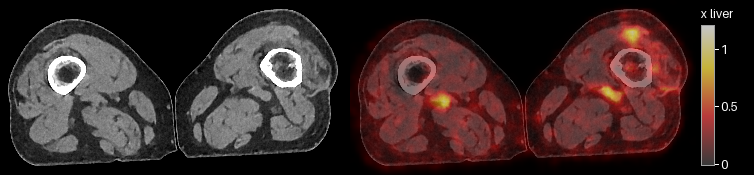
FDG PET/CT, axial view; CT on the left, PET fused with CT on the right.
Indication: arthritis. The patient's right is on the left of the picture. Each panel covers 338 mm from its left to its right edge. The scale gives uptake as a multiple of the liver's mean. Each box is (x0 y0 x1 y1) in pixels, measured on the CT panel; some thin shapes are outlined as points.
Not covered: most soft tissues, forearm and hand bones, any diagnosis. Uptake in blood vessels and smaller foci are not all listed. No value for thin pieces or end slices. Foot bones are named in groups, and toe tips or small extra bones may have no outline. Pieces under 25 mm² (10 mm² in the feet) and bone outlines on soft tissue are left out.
Thigh level.
Anatomy and uptake:
Left femur: (261 47 303 86); about 0.2 x liver
Right femur: (47 55 86 94); about 0.1 x liver